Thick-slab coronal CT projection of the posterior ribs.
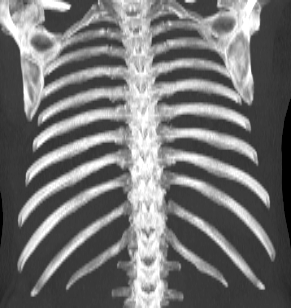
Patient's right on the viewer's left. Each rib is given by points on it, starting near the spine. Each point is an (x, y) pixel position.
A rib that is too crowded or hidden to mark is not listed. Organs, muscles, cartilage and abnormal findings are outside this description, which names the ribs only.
Right rib 1: (102, 8) (85, 18)
Left rib 1: (160, 3) (182, 16)
Right rib 2: (104, 18) (65, 35)
Left rib 2: (161, 12)
Right rib 3: (107, 33) (86, 36) (67, 45)
Left rib 3: (164, 27) (184, 25)
Right rib 4: (109, 50) (88, 52) (68, 57)
Left rib 4: (167, 46) (187, 42) (208, 47)
Right rib 5: (111, 71) (90, 73) (69, 79)
Left rib 5: (169, 66) (189, 63) (210, 65)
Right rib 6: (112, 92) (91, 95) (71, 103)
Left rib 6: (170, 88) (191, 83) (211, 87)
Right rib 7: (113, 113) (92, 116) (72, 124)
Left rib 7: (171, 111) (192, 109) (213, 111)
Right rib 8: (114, 136) (93, 140) (73, 148)
Left rib 8: (172, 133) (193, 133) (214, 139)
Right rib 9: (115, 158) (95, 165) (75, 176)
Left rib 9: (173, 155) (194, 159) (216, 167)
Right rib 10: (117, 182) (96, 190) (76, 201)
Left rib 10: (175, 178) (196, 184) (218, 196)
Right rib 11: (118, 212) (98, 224) (77, 240)
Left rib 11: (177, 210) (198, 222) (218, 238)
Right rib 12: (118, 246) (98, 260) (77, 275)
Left rib 12: (177, 245) (198, 262) (218, 276)